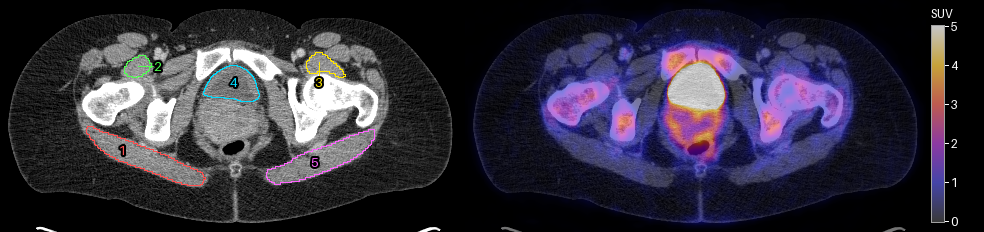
PET/CT with FDG, transverse slice; left: CT; right: fused PET/CT.
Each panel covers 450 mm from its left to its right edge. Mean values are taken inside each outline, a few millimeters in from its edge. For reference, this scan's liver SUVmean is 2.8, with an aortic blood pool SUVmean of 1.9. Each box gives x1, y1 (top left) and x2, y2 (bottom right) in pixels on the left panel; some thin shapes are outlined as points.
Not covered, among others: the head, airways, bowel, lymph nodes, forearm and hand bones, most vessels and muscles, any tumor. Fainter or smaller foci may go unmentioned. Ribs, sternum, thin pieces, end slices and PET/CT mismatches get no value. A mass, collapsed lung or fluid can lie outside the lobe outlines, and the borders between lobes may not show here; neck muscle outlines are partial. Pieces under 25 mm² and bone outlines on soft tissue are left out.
Pelvis.
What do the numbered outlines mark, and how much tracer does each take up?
1: right gluteus maximus, SUVmean 0.6
2: right iliopsoas, SUVmean 0.5
3: left iliopsoas, SUVmean 0.8
4: urinary bladder, peak above SUV 5, the top of the scale
5: left gluteus maximus, SUVmean 0.6
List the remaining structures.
Left femoral artery: x1=297 y1=49 x2=303 y2=56
Right femoral artery: x1=155 y1=49 x2=160 y2=54
Left acetabulum and ischium: x1=289 y1=78 x2=325 y2=142; SUVmean 2.2
Left pubic bone: x1=234 y1=48 x2=277 y2=79; SUVmean 1.8
Right ischium: x1=144 y1=98 x2=176 y2=140; SUVmean 2.3
Right pubic bone: x1=195 y1=48 x2=228 y2=79; SUVmean 3.0
Left femur: x1=303 y1=74 x2=377 y2=125; SUVmean 1.6
Right femur: x1=83 y1=82 x2=145 y2=124; SUVmean 1.8